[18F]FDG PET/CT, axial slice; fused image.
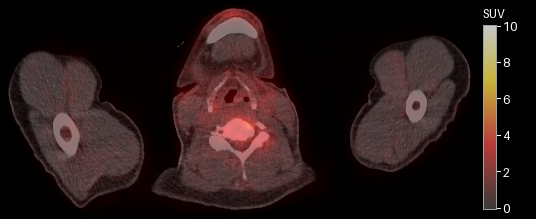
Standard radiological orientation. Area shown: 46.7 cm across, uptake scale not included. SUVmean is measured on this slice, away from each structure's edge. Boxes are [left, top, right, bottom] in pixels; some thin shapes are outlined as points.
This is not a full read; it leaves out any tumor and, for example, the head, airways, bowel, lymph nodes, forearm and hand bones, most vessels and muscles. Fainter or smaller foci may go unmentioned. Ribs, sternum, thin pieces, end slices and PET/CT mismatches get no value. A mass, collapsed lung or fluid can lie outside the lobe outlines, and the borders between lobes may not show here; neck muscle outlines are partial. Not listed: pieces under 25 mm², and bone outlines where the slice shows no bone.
Level of the middle cervical spine.
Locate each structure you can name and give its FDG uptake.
[{"structure": "left paraspinal muscles (part)", "location": "[248, 158, 271, 180]", "uptake": "mean SUV 0.9"}, {"structure": "right paraspinal muscles (part)", "location": "[207, 163, 231, 180]", "uptake": "mean SUV 0.7"}, {"structure": "left humerus", "location": "[406, 89, 426, 122]", "uptake": "mean SUV 0.8"}, {"structure": "right humerus", "location": "[53, 112, 78, 156]", "uptake": "mean SUV 1.0"}, {"structure": "cervical vertebrae (parts of two levels)", "location": "[217, 120, 252, 139] and [257, 123, 264, 128] and [210, 132, 222, 150] and outline 262,132 265,132 268,136 244,160 228,148 223,148 216,140 217,137 221,138 229,148 242,154 251,147 253,141", "uptake": "mean SUV 3.1"}]
A focus of increased uptake lies at the level of the middle of the neck, near the midline, next to the spine, at [234, 117, 254, 128]; SUV up to 4.4 here. Uptake next to a vertebra can come from degenerative change or muscle, though infection, inflammation or a tumor can look alike.